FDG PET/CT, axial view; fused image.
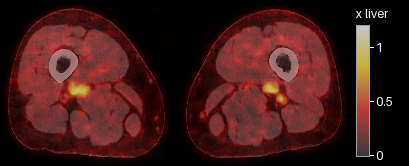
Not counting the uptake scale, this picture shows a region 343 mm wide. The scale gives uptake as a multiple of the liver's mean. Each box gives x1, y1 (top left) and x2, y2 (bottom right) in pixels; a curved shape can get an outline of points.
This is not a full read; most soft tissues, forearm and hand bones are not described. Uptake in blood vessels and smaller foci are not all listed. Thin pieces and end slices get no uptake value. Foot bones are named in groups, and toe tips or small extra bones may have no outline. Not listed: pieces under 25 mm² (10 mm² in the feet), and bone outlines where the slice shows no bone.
The slice passes through the thighs.
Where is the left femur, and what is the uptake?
At x1=270 y1=47 x2=299 y2=81; about 0.1 x liver.
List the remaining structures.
Right femur: x1=49 y1=49 x2=78 y2=81; about 0.1 x liver